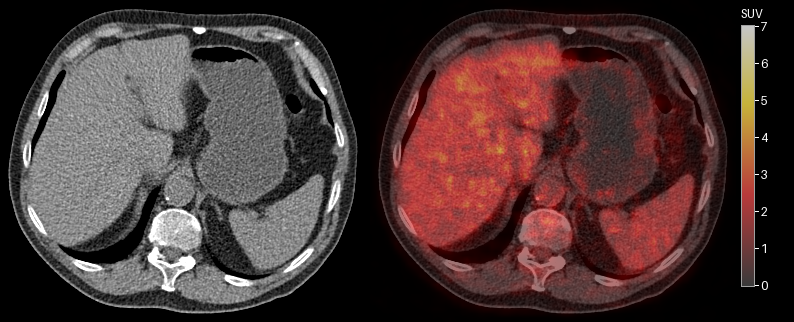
18F-FDG PET/CT, axial slice; CT on the left, PET fused with CT on the right.
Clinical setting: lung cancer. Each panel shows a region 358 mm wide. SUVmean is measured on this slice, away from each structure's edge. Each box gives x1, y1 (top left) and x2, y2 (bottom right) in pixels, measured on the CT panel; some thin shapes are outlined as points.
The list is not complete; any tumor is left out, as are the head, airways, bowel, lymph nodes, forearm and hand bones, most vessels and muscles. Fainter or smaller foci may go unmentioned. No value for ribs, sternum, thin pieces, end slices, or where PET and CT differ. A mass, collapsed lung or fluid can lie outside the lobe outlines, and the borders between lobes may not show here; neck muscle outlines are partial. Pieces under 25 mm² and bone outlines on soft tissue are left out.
Lower chest and upper abdomen.
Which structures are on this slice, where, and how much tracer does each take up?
| Structure | Location | Uptake |
|---|---|---|
| left adrenal gland | x1=214 y1=204 x2=222 y2=218 | - |
| liver | x1=32 y1=35 x2=194 y2=244 | SUVmean about 2.3 |
| right lower lobe | outline 155,190 139,241 125,257 114,261 87,261 64,249 94,255 111,249 118,242 127,241 140,223 146,202 and outline 60,73 63,73 63,75 57,85 53,104 36,141 32,144 40,126 41,118 46,111 52,85 | - |
| left upper lobe | x1=311 y1=81 x2=317 y2=92 | - |
| spleen | x1=229 y1=175 x2=322 y2=268 | SUVmean about 1.9 |
| stomach | x1=191 y1=45 x2=287 y2=204 | SUVmean about 0.7 |
| aorta | x1=163 y1=175 x2=194 y2=206 | SUVmean about 1.6 |
| inferior vena cava | x1=143 y1=159 x2=156 y2=169 | - |
| left deep back muscles | x1=178 y1=270 x2=242 y2=300 | SUVmean about 0.7 |
| right deep back muscles | x1=94 y1=262 x2=160 y2=291 | SUVmean about 0.7 |
| vertebrae (parts of two levels) | x1=149 y1=208 x2=199 y2=240 and x1=149 y1=249 x2=162 y2=257 and x1=180 y1=256 x2=194 y2=261 and outline 149,258 168,264 194,263 190,269 181,271 174,278 174,289 168,291 163,288 163,272 | SUVmean about 1.5 |
| right ribs | x1=38 y1=93 x2=46 y2=117 and x1=23 y1=142 x2=30 y2=166 and x1=29 y1=207 x2=46 y2=235 and x1=74 y1=259 x2=103 y2=271 | - |
| left ribs | x1=335 y1=125 x2=342 y2=146 and x1=328 y1=182 x2=339 y2=211 and x1=283 y1=249 x2=311 y2=272 and x1=224 y1=275 x2=250 y2=284 | - |